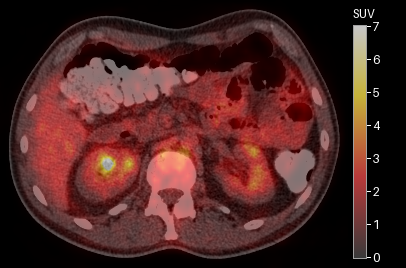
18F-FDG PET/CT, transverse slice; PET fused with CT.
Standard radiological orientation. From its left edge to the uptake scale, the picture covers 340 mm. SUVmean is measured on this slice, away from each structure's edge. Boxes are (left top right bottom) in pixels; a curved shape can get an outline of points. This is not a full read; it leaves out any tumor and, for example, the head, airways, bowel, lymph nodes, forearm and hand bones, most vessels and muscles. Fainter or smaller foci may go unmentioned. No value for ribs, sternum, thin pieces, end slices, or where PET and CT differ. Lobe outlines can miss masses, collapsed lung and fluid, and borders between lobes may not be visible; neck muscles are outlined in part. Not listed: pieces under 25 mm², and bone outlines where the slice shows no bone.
Abdominal level.
Left kidney (215 145 273 203): SUVmean 2.4. The right kidney is at (75 147 139 199), SUVmean 2.5. The liver is at (28 68 84 209), SUVmean 2.2. The pancreas is at (131 108 170 133), SUVmean 1.5. Aorta (180 130 198 149): SUVmean 2.1. Inferior vena cava at (139 131 162 141). Left deep back muscles, (180 208 242 246), SUVmean 0.7. Right deep back muscles (95 211 162 243): SUVmean 0.8. The vertebrae (parts of two levels) are at (145 151 194 216) and (154 202 176 238) and (175 202 187 216), SUVmean 2.7. Right ribs: (28 94 36 110) and (22 136 27 152) and (34 185 45 204) and (109 205 125 213) and (74 219 90 227). The left ribs are at (312 88 321 102) and (322 130 327 149) and (296 187 310 207) and (222 207 228 212) and (245 220 262 229).
On PET there is increased uptake at (99 155 115 174) and (125 159 132 168), in or next to the right kidney (highest among them: peak above SUV 7, the top of the scale).